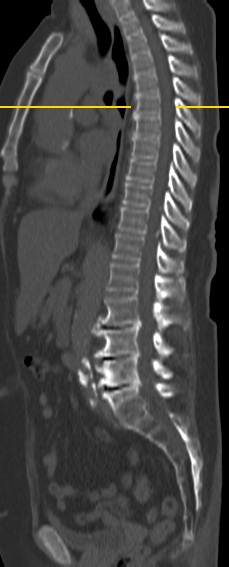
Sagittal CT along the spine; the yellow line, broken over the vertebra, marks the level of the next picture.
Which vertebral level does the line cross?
The line crosses the T6 vertebral body.
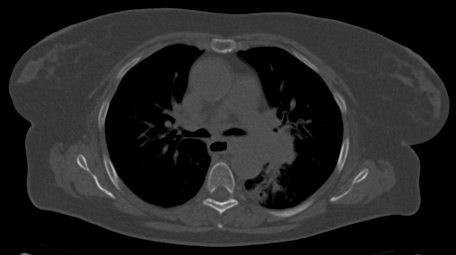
Transverse CT slice, bone window.
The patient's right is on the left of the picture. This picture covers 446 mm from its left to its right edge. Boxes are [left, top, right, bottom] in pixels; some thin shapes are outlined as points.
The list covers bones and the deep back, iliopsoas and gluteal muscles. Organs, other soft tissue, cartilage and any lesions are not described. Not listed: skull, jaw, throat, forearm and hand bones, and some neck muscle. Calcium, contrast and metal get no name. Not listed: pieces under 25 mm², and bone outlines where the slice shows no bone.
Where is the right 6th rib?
At [104, 156, 120, 190].
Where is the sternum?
At [211, 39, 235, 52].
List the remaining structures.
Left 5th rib: [335, 93, 346, 112]
Right 4th rib: [118, 58, 140, 78]
T6 vertebra: [207, 162, 234, 194] and [202, 198, 238, 212]
Left 4th rib: [295, 53, 318, 72]
Right scapula: [76, 155, 112, 196]
Left scapula: [331, 169, 368, 200]
Right 5th rib: [98, 101, 107, 127]
Left 7th rib: [267, 204, 307, 215]
Right deep back muscles: [184, 207, 217, 226]
Left 6th rib: [336, 139, 347, 173]
Left deep back muscles: [225, 208, 260, 226]